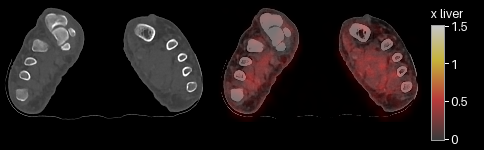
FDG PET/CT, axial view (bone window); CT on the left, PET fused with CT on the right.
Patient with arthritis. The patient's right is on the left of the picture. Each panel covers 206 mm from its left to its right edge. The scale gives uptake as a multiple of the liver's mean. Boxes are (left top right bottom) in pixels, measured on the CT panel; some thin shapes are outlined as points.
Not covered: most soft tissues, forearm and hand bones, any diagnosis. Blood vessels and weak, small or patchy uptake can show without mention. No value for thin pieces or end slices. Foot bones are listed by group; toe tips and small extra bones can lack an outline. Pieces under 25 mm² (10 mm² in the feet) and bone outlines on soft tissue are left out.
Ankle or foot level.
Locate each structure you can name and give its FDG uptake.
Outlined structures:
- Left metatarsal bones: (135 23 156 41) and (166 38 177 49) and (186 81 197 92) and (183 66 191 77) and (178 52 186 61); mean uptake 0.1 times the liver's
- Right metatarsal bones: (49 24 74 49) and (32 39 48 51) and (15 87 27 100) and (18 69 30 80) and (25 56 36 66); mean uptake 0.1 times the liver's
- Right toe bones: (46 12 67 26)